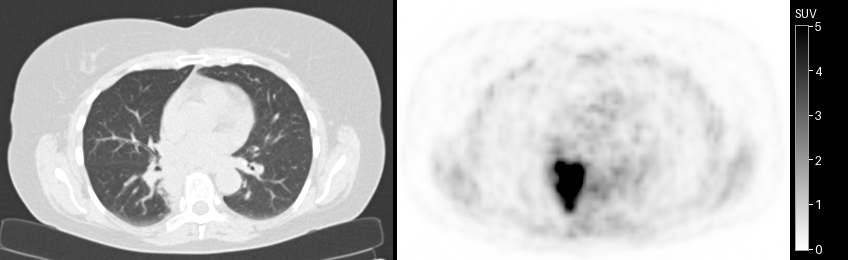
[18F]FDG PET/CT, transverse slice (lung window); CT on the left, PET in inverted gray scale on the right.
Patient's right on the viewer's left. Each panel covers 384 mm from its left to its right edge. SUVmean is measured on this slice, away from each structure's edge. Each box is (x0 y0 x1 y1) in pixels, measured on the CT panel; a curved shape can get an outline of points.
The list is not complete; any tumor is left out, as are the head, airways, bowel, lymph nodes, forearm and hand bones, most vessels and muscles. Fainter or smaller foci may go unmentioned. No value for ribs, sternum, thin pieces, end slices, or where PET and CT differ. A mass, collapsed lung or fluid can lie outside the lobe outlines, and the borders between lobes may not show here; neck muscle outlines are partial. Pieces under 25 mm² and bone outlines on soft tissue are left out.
Chest.
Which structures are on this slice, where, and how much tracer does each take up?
Left lower lobe, (224 148 312 220), SUVmean about 0.5. Right lower lobe, (87 164 170 226), SUVmean about 0.4. The right middle lobe is at (82 90 172 167), SUVmean about 0.4. Left upper lobe, (198 64 312 157), SUVmean about 0.4. Right upper lobe outline 187,65 193,65 192,70 173,92 167,89 152,94 119,95 90,109 102,91 131,71 178,70: SUVmean about 0.4. Myocardium at (221 102 249 127). Left atrium (178 135 227 164): SUVmean about 0.9. Right atrium (161 96 180 134): SUVmean about 0.7. Right ventricle (194 82 229 112): SUVmean about 0.9. The aorta is at (179 107 213 130) and (216 168 241 194), SUVmean about 1.1. Left deep back muscles (207 222 244 237): SUVmean about 1.0. Right deep back muscles, (164 224 197 240), SUVmean about 1.3. The left scapula is at (317 156 345 201). Right scapula: (55 169 85 211). The sternum is at (177 54 208 65). The vertebrae (parts of two levels) are at outline 194,173 203,173 209,179 213,209 229,216 232,221 211,218 199,223 188,220 168,231 167,222 188,207 185,182 and (199 225 204 238), SUVmean about 2.1. The right ribs are at (87 90 98 103) and (77 116 84 130) and (76 147 83 164) and (88 188 104 212). Left ribs: (288 79 301 95) and (308 111 315 127) and (313 138 318 157) and (293 181 309 211).
A focus of increased uptake lies in the chest, right of the midline, next to the right lower lobe and the spine, at (154 158 189 212); peak over SUV 5, where the scale ends.